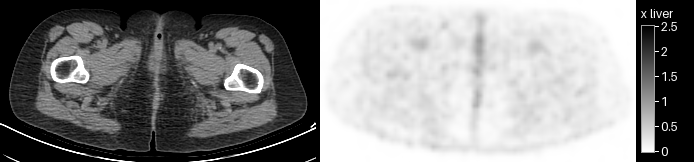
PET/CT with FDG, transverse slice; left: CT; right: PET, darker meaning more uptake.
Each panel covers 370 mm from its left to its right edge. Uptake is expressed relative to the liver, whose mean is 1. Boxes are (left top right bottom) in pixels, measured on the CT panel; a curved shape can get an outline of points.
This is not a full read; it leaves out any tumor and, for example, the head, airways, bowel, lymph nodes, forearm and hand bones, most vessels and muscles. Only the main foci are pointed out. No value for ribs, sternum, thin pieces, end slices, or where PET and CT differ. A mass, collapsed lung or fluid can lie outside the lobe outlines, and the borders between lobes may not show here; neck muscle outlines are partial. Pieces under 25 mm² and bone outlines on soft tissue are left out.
Level of the upper thighs, below the pelvic bones.
Outlined structures:
- Left gluteus maximus: (192 100 274 137); mean uptake 0.3 times the liver's
- Right gluteus maximus: outline 43,84 49,87 57,99 115,122 116,129 91,129 44,112 37,101 39,88; mean uptake 0.3 times the liver's
- Left iliopsoas: (226 57 235 65)
- Right iliopsoas: (83 54 87 58)
- Left femur: (225 63 263 93); mean uptake 0.3 times the liver's
- Right femur: (51 56 88 82); mean uptake 0.3 times the liver's